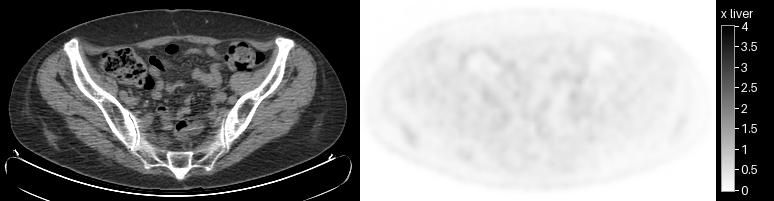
[18F]FDG PET/CT, transverse slice; CT on the left, PET in inverted gray scale on the right.
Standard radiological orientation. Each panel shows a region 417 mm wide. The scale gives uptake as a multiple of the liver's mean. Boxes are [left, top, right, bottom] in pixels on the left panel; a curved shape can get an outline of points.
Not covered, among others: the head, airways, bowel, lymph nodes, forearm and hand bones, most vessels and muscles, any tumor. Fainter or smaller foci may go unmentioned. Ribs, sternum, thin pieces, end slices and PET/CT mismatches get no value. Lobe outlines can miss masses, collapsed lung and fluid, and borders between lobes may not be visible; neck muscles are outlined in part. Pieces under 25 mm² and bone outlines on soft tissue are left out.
Pelvis.
[{"structure": "left iliac artery", "location": "[229, 96, 235, 102]"}, {"structure": "right iliac artery", "location": "[120, 91, 126, 99]"}, {"structure": "left iliac vein", "location": "[215, 92, 226, 101]"}, {"structure": "right iliac vein", "location": "[125, 97, 136, 105]"}, {"structure": "left gluteus maximus", "location": "outline 290,112 298,114 297,121 290,129 262,143 238,161 225,167 219,166 220,160 257,128", "uptake": "mean uptake 0.3 times the liver's"}, {"structure": "right gluteus maximus", "location": "outline 67,118 84,122 115,146 134,155 142,164 143,170 132,169 96,152 69,132 65,125", "uptake": "mean uptake 0.3 times the liver's"}, {"structure": "left gluteus medius", "location": "outline 301,54 308,56 313,65 310,96 302,104 256,123 254,121 257,114 296,76 297,61", "uptake": "mean uptake 0.3 times the liver's"}, {"structure": "right gluteus medius", "location": "outline 47,64 53,66 54,76 59,84 76,100 94,110 104,120 106,128 101,128 80,115 57,111 45,100 39,86 39,73", "uptake": "mean uptake 0.4 times the liver's"}, {"structure": "left gluteus minimus", "location": "outline 291,51 295,53 295,65 290,81 280,92 264,102 281,80 286,59"}, {"structure": "right gluteus minimus", "location": "outline 61,56 67,61 71,77 94,106 74,95 63,82 58,71 58,60", "uptake": "mean uptake 0.4 times the liver's"}, {"structure": "left iliopsoas", "location": "outline 275,49 277,56 273,65 258,86 246,93 238,93 231,87 230,80 234,74 251,72 263,66", "uptake": "mean uptake 0.3 times the liver's"}, {"structure": "right iliopsoas", "location": "[85, 63, 117, 94]", "uptake": "mean uptake 0.4 times the liver's"}, {"structure": "left ilium", "location": "outline 277,38 292,42 280,81 260,101 245,128 227,148 224,138 226,120 238,100 259,86 274,68 280,53", "uptake": "mean uptake 0.4 times the liver's"}, {"structure": "right ilium", "location": "outline 73,39 77,42 78,54 90,78 128,113 135,131 136,140 132,148 114,133 101,109 76,83 70,58 64,49 65,44", "uptake": "mean uptake 0.5 times the liver's"}, {"structure": "sacrum", "location": "outline 131,116 138,120 143,139 162,162 167,161 168,152 191,152 192,161 201,160 207,154 203,150 216,140 222,128 223,151 210,169 193,166 182,178 176,177 164,165 145,167 134,151 137,132", "uptake": "mean uptake 0.3 times the liver's"}]